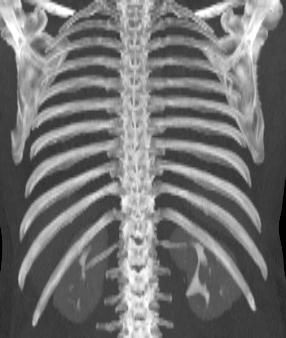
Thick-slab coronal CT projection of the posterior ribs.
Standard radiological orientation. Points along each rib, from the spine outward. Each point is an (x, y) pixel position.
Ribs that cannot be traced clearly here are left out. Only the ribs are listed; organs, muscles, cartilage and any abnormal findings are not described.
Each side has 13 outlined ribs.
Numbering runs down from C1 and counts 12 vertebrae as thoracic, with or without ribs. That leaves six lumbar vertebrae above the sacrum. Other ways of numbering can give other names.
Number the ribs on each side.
Right rib 1: (105, 2) (86, 15)
Right rib 2: (106, 12) (64, 26)
Right rib 3: (106, 26) (85, 25) (64, 35)
Right rib 4: (105, 42) (85, 42)
Right rib 5: (105, 62) (84, 62) (63, 67)
Right rib 6: (105, 81) (84, 82) (63, 86)
Right rib 7: (105, 103) (84, 106) (63, 110)
Right rib 8: (105, 125) (85, 127) (64, 133)
Right rib 9: (106, 146) (85, 151) (65, 160)
Right rib 10: (107, 168) (86, 177) (65, 188)
Right rib 11: (107, 189) (86, 201) (66, 216)
Right rib 12: (108, 217) (87, 236) (66, 260)
Right rib 13: (108, 251) (87, 266)
Left rib 1: (164, 2)
Left rib 2: (163, 11) (206, 25)
Left rib 3: (164, 24) (206, 35)
Left rib 4: (164, 42) (185, 41)
Left rib 5: (163, 62) (184, 62) (205, 64)
Left rib 6: (163, 83) (184, 82) (205, 86)
Left rib 7: (163, 101) (184, 102) (205, 106)
Left rib 8: (164, 123) (184, 122) (205, 127)
Left rib 9: (164, 144) (185, 146) (206, 153)
Left rib 10: (165, 164) (186, 171) (207, 181)
Left rib 11: (165, 187) (186, 195) (207, 206)
Left rib 12: (166, 213) (187, 224) (208, 240)
Left rib 13: (166, 243) (185, 246)